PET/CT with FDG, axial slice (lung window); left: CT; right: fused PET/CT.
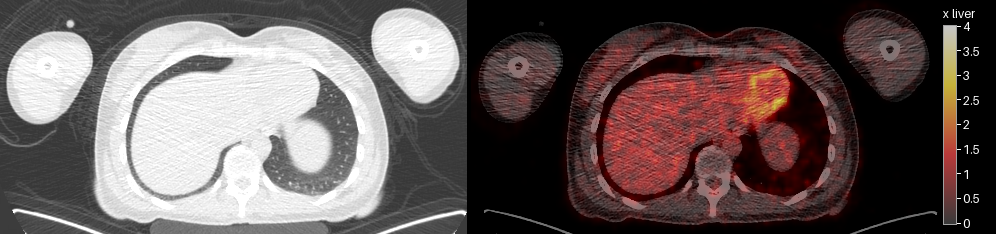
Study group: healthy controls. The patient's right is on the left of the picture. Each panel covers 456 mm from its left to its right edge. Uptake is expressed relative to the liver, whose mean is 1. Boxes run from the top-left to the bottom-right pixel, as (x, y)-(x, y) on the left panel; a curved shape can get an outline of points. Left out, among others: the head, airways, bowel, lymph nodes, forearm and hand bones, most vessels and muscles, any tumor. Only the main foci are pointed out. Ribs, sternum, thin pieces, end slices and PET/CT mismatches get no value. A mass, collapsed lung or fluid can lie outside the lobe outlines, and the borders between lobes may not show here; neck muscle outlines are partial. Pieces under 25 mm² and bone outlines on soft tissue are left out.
Lower chest and upper abdomen.
The liver is at (133, 75)-(256, 193), here 1.0 times the whole liver's mean. Lower lobe of the left lung, (263, 108)-(358, 196), about 0.3 x liver. Lower lobe of the right lung at outline (142, 97) (133, 120) (130, 157) (139, 179) (154, 192) (178, 195) (195, 191) (210, 179) (222, 149) (239, 141) (225, 152) (221, 173) (209, 188) (179, 199) (165, 200) (143, 190) (134, 180) (128, 165) (125, 138) (134, 100). Middle lobe of the right lung at outline (191, 55) (230, 57) (232, 62) (219, 71) (177, 74) (151, 88) (144, 97) (136, 97) (154, 75). The upper lobe of the left lung is at (316, 71)-(351, 108). The spleen is at (297, 131)-(321, 163). The heart muscle is at (273, 69)-(318, 115), up to 3.0 x liver. Left ventricle, (288, 73)-(312, 101), about 1.2 x liver. The right ventricle is at (250, 64)-(295, 103), about 1.1 x liver. Aorta (253, 137)-(271, 156): about 0.7 x liver. IVC, (214, 121)-(241, 140), about 0.9 x liver. Left paraspinal muscles, (247, 193)-(297, 214), about 0.2 x liver. Right paraspinal muscles (192, 195)-(238, 214): about 0.2 x liver. Left humerus (409, 39)-(428, 60): about 0.1 x liver. Right humerus (37, 57)-(58, 77): about 0.3 x liver. Vertebrae (parts of two levels): (244, 173)-(258, 192) and (227, 181)-(241, 191) and (227, 190)-(254, 215). Right ribs: (159, 56)-(175, 71) and (128, 86)-(140, 100) and (121, 115)-(127, 131) and (119, 144)-(126, 163) and (127, 176)-(143, 195) and (212, 182)-(220, 191) and (151, 198)-(174, 208). Left ribs at (312, 59)-(324, 72) and (345, 90)-(355, 105) and (356, 116)-(364, 132) and (358, 146)-(363, 160) and (345, 169)-(357, 186) and (261, 177)-(276, 191) and (313, 192)-(334, 205).